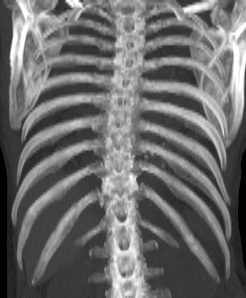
Thick-slab coronal CT projection of the posterior ribs.
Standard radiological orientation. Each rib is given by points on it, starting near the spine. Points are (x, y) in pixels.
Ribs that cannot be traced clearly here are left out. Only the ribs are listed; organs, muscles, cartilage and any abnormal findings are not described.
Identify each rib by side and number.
Right 3rd rib: (100, 27)
Right 4th rib: (101, 44) (80, 39)
Right 5th rib: (100, 62) (80, 59) (59, 62)
Right 6th rib: (97, 78) (76, 78) (55, 81)
Right 7th rib: (93, 98) (72, 100) (50, 107)
Right 8th rib: (90, 121) (69, 126) (47, 136)
Right 9th rib: (88, 144) (68, 153) (47, 165)
Right 10th rib: (89, 169) (69, 182) (49, 196)
Right 11th rib: (91, 197) (71, 216) (53, 242)
Right 12th rib: (93, 231) (74, 243)
Left 1st rib: (176, 14)
Left 2nd rib: (199, 20)
Left 3rd rib: (158, 25) (178, 23)
Left 4th rib: (159, 42) (180, 41)
Left 5th rib: (158, 63) (179, 62)
Left 6th rib: (154, 86) (174, 87) (194, 93)
Left 7th rib: (151, 105) (171, 110) (190, 119)
Left 8th rib: (148, 126) (168, 134) (188, 145)
Left 9th rib: (147, 146) (168, 157) (189, 171)
Left 10th rib: (147, 166) (169, 181) (191, 197)
Left 11th rib: (148, 192) (171, 213) (194, 245)
Left 12th rib: (151, 227) (173, 240)